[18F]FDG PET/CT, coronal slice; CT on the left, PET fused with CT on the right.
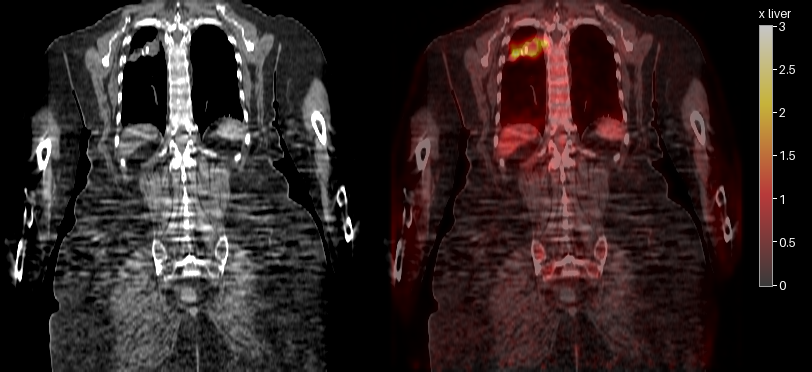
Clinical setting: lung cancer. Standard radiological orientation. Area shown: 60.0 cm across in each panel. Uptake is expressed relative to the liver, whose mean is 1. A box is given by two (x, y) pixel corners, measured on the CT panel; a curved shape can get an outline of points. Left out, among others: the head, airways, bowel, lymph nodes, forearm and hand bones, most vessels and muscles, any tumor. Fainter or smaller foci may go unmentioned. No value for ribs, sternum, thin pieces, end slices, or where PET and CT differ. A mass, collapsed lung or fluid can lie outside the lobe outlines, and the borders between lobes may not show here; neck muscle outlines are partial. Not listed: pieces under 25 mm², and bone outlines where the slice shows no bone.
The plane lies in the back part of the trunk.
The liver is at (121, 125)-(157, 155), here 0.9 times the whole liver's mean. Left lower lobe (190, 38)-(243, 133): mean uptake 0.3 times the liver's. Right lower lobe (122, 53)-(166, 133): mean uptake 0.4 times the liver's. Left upper lobe: (194, 25)-(231, 49). Right upper lobe at (133, 28)-(156, 40). Spleen (218, 119)-(243, 140): mean uptake 0.8 times the liver's. The left deep back muscles are at (189, 156)-(226, 255) and (181, 6)-(197, 21), mean uptake 0.3 times the liver's. Right deep back muscles, (144, 169)-(186, 258) and (157, 6)-(175, 21), mean uptake 0.3 times the liver's. Left gluteus maximus, (210, 247)-(263, 358), mean uptake 0.2 times the liver's. Right gluteus maximus, (114, 247)-(178, 371), mean uptake 0.2 times the liver's. The left ilium is at (215, 234)-(228, 271), mean uptake 0.5 times the liver's. The right ilium is at (152, 241)-(165, 268), mean uptake 0.7 times the liver's. Sacrum (159, 253)-(221, 280): mean uptake 0.5 times the liver's. Left humerus, (311, 109)-(326, 143), mean uptake 0.2 times the liver's. The right humerus is at (37, 138)-(50, 168), mean uptake 0.2 times the liver's. The left scapula is at outline (218, 6) (223, 6) (225, 16) (228, 16) (229, 19) (235, 19) (236, 22) (239, 22) (239, 24) (242, 25) (244, 40) (250, 41) (252, 44) (252, 49) (250, 49) (249, 52) (245, 46) (245, 41) (243, 40) (240, 28) (236, 27) (233, 21) (228, 21) (227, 18) (223, 18) (223, 13) (220, 12). Right scapula: outline (126, 19) (129, 19) (129, 21) (126, 22) (125, 30) (122, 30) (113, 43) (110, 44) (108, 65) (105, 68) (103, 65) (103, 59) (104, 56) (108, 55) (110, 41) (114, 37) (114, 34) (118, 33) (119, 28) (123, 27). Vertebrae (parts of 14 levels) (174, 13)-(179, 21) and (160, 19)-(176, 30) and (179, 19)-(195, 30) and (168, 38)-(186, 52) and (168, 53)-(186, 65) and (168, 66)-(187, 77) and (170, 78)-(189, 90) and (169, 91)-(190, 105) and (170, 103)-(192, 121) and (169, 122)-(192, 133) and (169, 141)-(195, 168) and (169, 159)-(173, 171) and (190, 159)-(195, 165) and (182, 166)-(185, 180) and (183, 188)-(186, 202) and (184, 203)-(189, 215) and (184, 219)-(189, 227): mean uptake 0.9 times the liver's. The right ribs are at (135, 19)-(158, 27) and (165, 28)-(168, 43) and (123, 34)-(129, 46) and (120, 53)-(125, 65) and (119, 72)-(121, 83) and (118, 94)-(121, 102) and (116, 113)-(119, 124) and (115, 134)-(118, 146) and (160, 150)-(165, 155) and (121, 159)-(124, 165). Left ribs: (196, 19)-(220, 24) and (186, 31)-(189, 43) and (229, 38)-(236, 46) and (236, 53)-(241, 65) and (237, 69)-(241, 80) and (240, 91)-(244, 99) and (244, 109)-(247, 121) and (193, 125)-(196, 130) and (245, 134)-(249, 143) and (199, 147)-(215, 155) and (235, 153)-(240, 162).
An area of increased uptake lies in the chest, right of the midline, next to the spine, covering (132, 38)-(168, 58); peak uptake 2.5 times the liver's mean.